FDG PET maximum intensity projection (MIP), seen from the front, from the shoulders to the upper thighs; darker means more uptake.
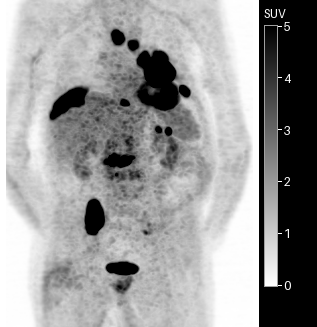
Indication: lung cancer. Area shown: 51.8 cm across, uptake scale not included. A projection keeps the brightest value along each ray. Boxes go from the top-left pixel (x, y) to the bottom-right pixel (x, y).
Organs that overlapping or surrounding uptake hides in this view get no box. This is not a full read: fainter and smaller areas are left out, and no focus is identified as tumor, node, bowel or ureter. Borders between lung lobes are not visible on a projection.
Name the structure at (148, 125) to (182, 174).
Left kidney, peak above the display maximum of SUV 5.
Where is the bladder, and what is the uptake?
At (104, 260) to (139, 280); peak above the display maximum of SUV 5.
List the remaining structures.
Liver: (49, 90) to (160, 169); around SUV 2.7 as projected
Right kidney: (68, 131) to (101, 187); SUV up to 3.9 here
Spleen: (147, 94) to (201, 142); around SUV 2.6 as projected
Heart: (107, 60) to (181, 113); peak above the display maximum of SUV 5
An area of increased uptake lies in the chest, left of the midline, covering (135, 49) to (178, 88); peak above the display maximum of SUV 5. A focus of increased uptake lies over a left rib, at (178, 84) to (190, 98); peak above the display maximum of SUV 5. An area of increased uptake lies over the right pelvic bone, covering (84, 198) to (105, 236); peak above the display maximum of SUV 5. A focus of increased uptake lies in the chest, near the midline, at (109, 28) to (125, 47); peak above the display maximum of SUV 5. An area of increased uptake lies in the lower chest or upper abdomen, right of the midline, covering (48, 85) to (88, 120); peak above the display maximum of SUV 5. Increased uptake over the spine covers (101, 151) to (135, 168) (peak above the display maximum of SUV 5).
Further areas of uptake project over the abdomen or pelvis at (115, 284) to (123, 291) and (124, 138) to (131, 146); highest among them: peak above the display maximum of SUV 5.